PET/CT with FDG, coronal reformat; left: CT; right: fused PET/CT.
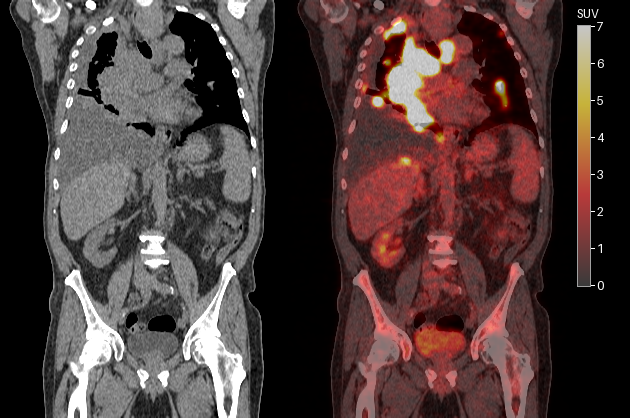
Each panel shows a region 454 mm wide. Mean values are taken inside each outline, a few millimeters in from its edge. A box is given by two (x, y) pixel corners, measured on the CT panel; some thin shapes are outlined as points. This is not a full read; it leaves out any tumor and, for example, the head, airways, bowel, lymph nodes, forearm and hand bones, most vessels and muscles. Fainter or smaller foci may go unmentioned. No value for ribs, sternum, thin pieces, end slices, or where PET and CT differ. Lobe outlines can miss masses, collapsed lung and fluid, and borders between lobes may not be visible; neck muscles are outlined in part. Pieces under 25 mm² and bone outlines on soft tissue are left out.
The plane lies in the middle of the trunk.
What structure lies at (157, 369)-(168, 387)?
Left pubic bone, SUVmean about 1.6.
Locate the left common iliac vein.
At (144, 276)-(161, 290).
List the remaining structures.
Left gluteus medius: (227, 277)-(245, 348); SUVmean about 0.6
Right iliopsoas: (88, 261)-(130, 327) and (88, 381)-(91, 387); SUVmean about 0.7
Right kidney: (82, 217)-(115, 267); SUVmean about 2.5
Left humerus: (227, 0)-(249, 8); SUVmean about 0.4
Left gluteus minimus: (218, 296)-(234, 350); SUVmean about 0.6
Left femur: (193, 337)-(244, 417); SUVmean about 0.9
Right gluteus medius: (55, 298)-(73, 355); SUVmean about 0.6
Left kidney: (205, 231)-(215, 239) and (206, 197)-(214, 209)
Right adrenal gland: (125, 172)-(136, 200)
Right clavicle: (86, 0)-(94, 8)
Portal and splenic vein: (201, 165)-(208, 166) and (191, 167)-(196, 168)
Right common iliac vein: (133, 276)-(142, 288); SUVmean about 1.1
Left iliopsoas: outline (171, 244) (178, 247) (189, 259) (194, 270) (198, 298) (201, 298) (220, 276) (220, 286) (217, 289) (217, 293) (203, 309) (203, 312) (192, 321) (188, 316) (188, 311) (183, 303) (174, 278) (174, 272) (172, 271) (171, 251) (169, 250); SUVmean about 0.7
Right iliac vein: (118, 315)-(124, 323)
Myocardium: (186, 109)-(197, 119)
Inferior vena cava: (134, 259)-(143, 271)
Urinary bladder: (127, 332)-(176, 357); peak SUV 3.8 in this picture
Left adrenal gland: (176, 163)-(189, 181)
Right femur: (68, 337)-(111, 417); SUVmean about 0.7
Aorta: (152, 159)-(167, 216) and (163, 36)-(182, 51); SUVmean about 1.5
Right iliac artery: (140, 287)-(147, 295) and (121, 307)-(128, 314)
Right pubic bone: (137, 369)-(147, 387)
Stomach: (172, 135)-(208, 160); SUVmean about 1.9
Pancreas: (196, 165)-(203, 175)
Left ilium and acetabulum: outline (225, 262) (229, 262) (229, 265) (234, 270) (234, 275) (229, 277) (217, 307) (215, 327) (220, 335) (217, 340) (202, 338) (196, 344) (191, 344) (189, 347) (189, 359) (185, 359) (183, 357) (183, 339) (190, 326) (198, 320) (218, 293) (218, 289) (221, 286) (222, 268); SUVmean about 1.8
Pulmonary artery: (135, 75)-(161, 91) and (165, 62)-(185, 74); SUVmean about 1.6
Left atrium: (140, 88)-(182, 119); SUVmean about 1.6
Vertebrae (parts of three levels): (137, 0)-(152, 5) and (140, 236)-(163, 252) and (145, 259)-(168, 267)
Left lower lobe: outline (227, 79) (234, 79) (239, 110) (245, 122) (248, 136) (238, 126) (230, 125) (229, 123) (212, 123) (197, 130) (191, 130) (181, 140) (181, 133) (193, 127) (204, 113) (197, 102) (199, 96) (204, 96) (205, 94) (210, 96) (213, 111) (222, 108) (224, 101) (222, 96) (219, 95) (216, 81) (226, 81); SUVmean about 0.5
Left scapula: (227, 4)-(243, 18); SUVmean about 1.4
Left iliac artery: (159, 283)-(175, 293) and (182, 309)-(187, 320)
Right gluteus minimus: (73, 294)-(83, 340); SUVmean about 0.6
Spleen: (219, 126)-(250, 201); SUVmean about 1.7
Right ilium and acetabulum: outline (72, 270) (78, 270) (81, 284) (98, 318) (108, 328) (112, 328) (120, 337) (123, 343) (123, 355) (118, 361) (115, 359) (115, 351) (112, 348) (108, 348) (104, 342) (87, 338) (87, 321) (82, 302) (73, 287) (65, 282) (66, 277); SUVmean about 1.9
Left upper lobe: (169, 13)-(232, 95); SUVmean about 0.5
Liver: (60, 154)-(132, 239); SUVmean about 1.8 away from the focus
Right ribs: (103, 19)-(112, 25) and (86, 26)-(95, 33) and (77, 37)-(82, 44) and (72, 51)-(77, 57) and (70, 64)-(76, 70) and (68, 79)-(73, 87) and (66, 97)-(71, 108) and (61, 120)-(67, 132) and (54, 148)-(58, 158) and (54, 178)-(57, 188)
Right humerus: (32, 0)-(59, 21); SUVmean about 0.6
Left ribs: (176, 6)-(187, 10) and (196, 13)-(203, 20) and (211, 24)-(217, 31) and (218, 37)-(224, 44) and (226, 52)-(232, 59) and (232, 69)-(238, 78) and (237, 88)-(243, 96) and (242, 109)-(248, 123) and (250, 137)-(255, 147) and (252, 167)-(254, 175)
Left external iliac vein: (177, 317)-(185, 327)
On PET there is increased uptake at (93, 247)-(95, 252), in or next to the right kidney (peak SUV 4.4 in this picture).
Increased uptake in the chest, right of the midline covers (83, 34)-(169, 132) (peak over SUV 7, where the scale ends). There is a focus of increased uptake in the chest, right of the midline (peak over SUV 7, where the scale ends), at (94, 17)-(123, 40). A focus of increased uptake lies in the left lung field, in or next to the left lower lobe, at (205, 79)-(219, 108); peak over SUV 7, where the scale ends. Focal uptake in the liver, at (113, 157)-(121, 164): peak SUV 6.9 in this picture. There is a focus of increased uptake in the lower chest or upper abdomen, near the midline (peak SUV 4.7 in this picture), at (147, 131)-(156, 141). There is a focus of increased uptake in the chest, right of the midline, next to a right rib (peak SUV 4.2 in this picture), at (73, 84)-(79, 93).